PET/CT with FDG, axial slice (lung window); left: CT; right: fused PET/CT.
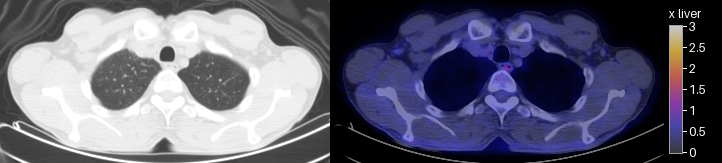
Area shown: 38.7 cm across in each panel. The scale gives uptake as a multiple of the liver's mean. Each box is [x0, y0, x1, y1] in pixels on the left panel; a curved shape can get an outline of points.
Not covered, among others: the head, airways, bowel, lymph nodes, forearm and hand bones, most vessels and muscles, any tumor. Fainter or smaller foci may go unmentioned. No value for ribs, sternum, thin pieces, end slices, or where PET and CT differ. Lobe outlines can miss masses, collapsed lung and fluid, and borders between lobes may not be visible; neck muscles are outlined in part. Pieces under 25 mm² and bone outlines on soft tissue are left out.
Thoracic level.
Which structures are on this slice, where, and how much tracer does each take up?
The upper lobe of the left lung is at [178, 52, 249, 111], about 0.2 x liver. Upper lobe of the right lung [91, 49, 160, 109]: about 0.2 x liver. Left paraspinal muscles [172, 110, 195, 131]: about 0.3 x liver. Right paraspinal muscles [138, 108, 162, 129]: about 0.4 x liver. Left clavicle, [174, 23, 198, 41], about 0.3 x liver. Right clavicle, [133, 21, 156, 39], about 0.4 x liver. Left scapula: outline 280,89 289,90 290,93 279,97 272,111 254,126 259,140 251,142 248,128 240,124 232,125 212,138 213,133 230,123 244,119 251,121 263,116 269,110 275,92. Right scapula at outline 53,86 60,89 65,102 74,112 93,113 117,132 93,117 86,117 77,122 78,139 72,139 69,136 72,124 60,103 53,96 43,93 44,88. Vertebrae (parts of two levels) [154, 70, 181, 92] and [175, 97, 182, 100] and outline 152,98 160,99 167,104 180,100 183,100 183,102 169,115 167,121 163,112 151,101 and [141, 106, 148, 112] and [185, 107, 195, 116]: about 0.6 x liver. Right ribs at [99, 40, 123, 60] and [83, 82, 90, 98] and [128, 102, 140, 113] and [94, 106, 107, 116]. The left ribs are at [206, 42, 229, 56] and [250, 68, 258, 85] and [240, 97, 250, 111] and [195, 105, 219, 120].